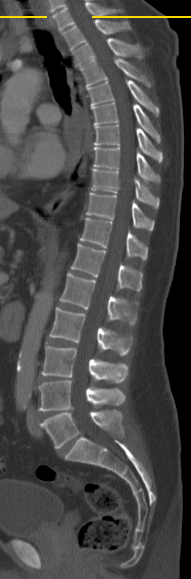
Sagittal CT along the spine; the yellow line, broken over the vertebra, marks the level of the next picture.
The slice is at T1.
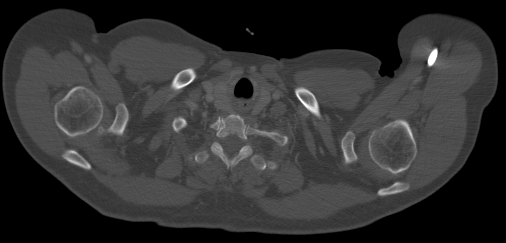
Axial CT, bone window.
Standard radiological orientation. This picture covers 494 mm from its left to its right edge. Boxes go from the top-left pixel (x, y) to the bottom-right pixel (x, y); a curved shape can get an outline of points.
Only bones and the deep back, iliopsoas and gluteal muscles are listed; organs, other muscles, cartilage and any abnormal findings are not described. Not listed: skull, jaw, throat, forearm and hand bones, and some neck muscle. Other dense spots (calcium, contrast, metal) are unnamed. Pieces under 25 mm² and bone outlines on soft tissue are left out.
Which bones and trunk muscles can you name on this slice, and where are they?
Structures:
T1: (217, 115) to (247, 139) and (211, 147) to (248, 168)
Part of T2: (251, 155) to (265, 169) and (195, 150) to (208, 162) and (240, 146) to (251, 154) and (212, 143) to (222, 149)
Left rib 1: (254, 130) to (287, 145)
Left rib 2: (268, 161) to (276, 168)
Right rib 1: (172, 118) to (185, 131)
Left clavicle: (295, 87) to (321, 121)
Right clavicle: (167, 68) to (195, 91)
Left humerus: (368, 118) to (416, 174)
Right humerus: (55, 86) to (102, 136)
Left scapula: (341, 133) to (360, 167) and (378, 181) to (408, 195)
Right scapula: (94, 104) to (127, 139) and (62, 149) to (90, 169)
Left paraspinal muscles: (235, 163) to (262, 188)
Right paraspinal muscles: (195, 158) to (223, 185)